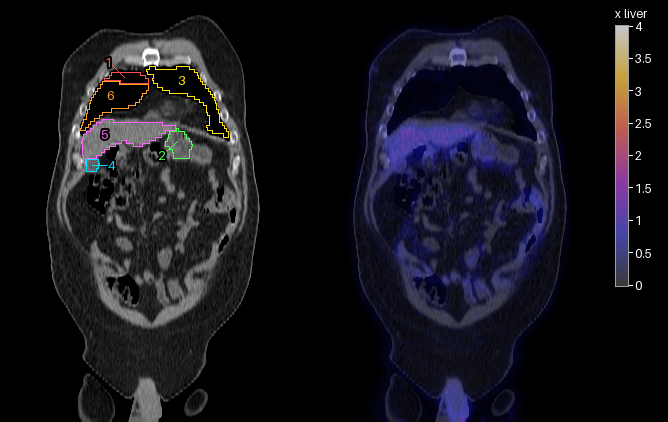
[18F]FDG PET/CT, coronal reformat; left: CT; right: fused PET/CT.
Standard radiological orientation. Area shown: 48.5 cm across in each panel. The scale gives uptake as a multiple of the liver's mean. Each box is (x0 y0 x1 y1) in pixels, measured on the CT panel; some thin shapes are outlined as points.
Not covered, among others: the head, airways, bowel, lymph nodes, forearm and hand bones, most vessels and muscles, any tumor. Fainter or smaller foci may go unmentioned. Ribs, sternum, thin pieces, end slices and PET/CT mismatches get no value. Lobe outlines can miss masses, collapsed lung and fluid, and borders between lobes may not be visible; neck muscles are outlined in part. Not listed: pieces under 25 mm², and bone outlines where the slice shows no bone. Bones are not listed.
The plane lies in the front part of the trunk.
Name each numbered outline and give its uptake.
1: right upper lobe
2: stomach, mean uptake 0.5 times the liver's
3: left upper lobe, mean uptake 0.1 times the liver's
4: gallbladder, mean uptake 0.7 times the liver's
5: liver, here 0.9 times the whole liver's mean
6: right middle lobe, mean uptake 0.1 times the liver's